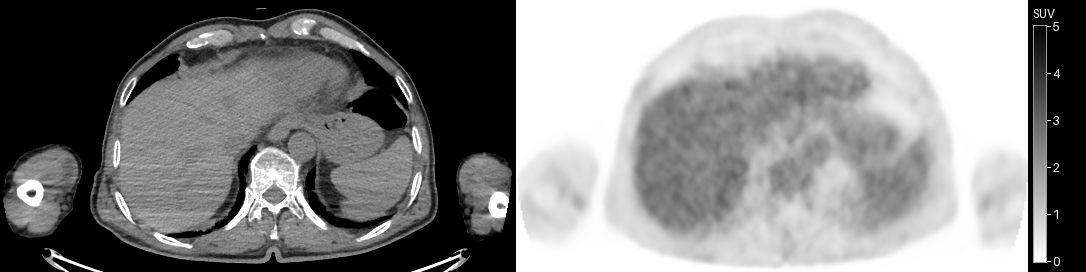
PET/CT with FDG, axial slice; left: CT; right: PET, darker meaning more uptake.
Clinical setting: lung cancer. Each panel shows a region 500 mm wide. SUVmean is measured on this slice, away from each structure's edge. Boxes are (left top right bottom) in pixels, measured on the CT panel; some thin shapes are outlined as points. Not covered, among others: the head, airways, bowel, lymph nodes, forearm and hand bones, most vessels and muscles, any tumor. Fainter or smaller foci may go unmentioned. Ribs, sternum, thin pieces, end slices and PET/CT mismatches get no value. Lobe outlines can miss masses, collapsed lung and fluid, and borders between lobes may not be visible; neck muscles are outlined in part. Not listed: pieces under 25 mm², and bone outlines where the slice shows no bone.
Lower chest and upper abdomen.
| Structure | Location | Uptake |
|---|---|---|
| liver | (120 61 277 232) | SUVmean 2.5 |
| left lower lobe | outline 311,192 326,212 340,219 359,222 362,226 338,226 326,220 312,207 309,201 and (306 170 313 189) | - |
| right lower lobe | (215 179 245 227) and (240 150 253 175) and (178 232 202 237) | - |
| right middle lobe | outline 172,55 176,55 179,62 174,69 154,78 136,94 131,95 147,71 161,59 | - |
| left upper lobe | outline 352,50 376,62 396,82 405,103 390,87 369,81 | - |
| spleen | (331 136 411 218) | SUVmean 2.2 |
| stomach | (312 107 384 164) | SUVmean 2.0 |
| myocardium | (325 67 347 91) | - |
| right ventricle | (288 56 327 93) | SUVmean 1.9 |
| aorta | (288 132 316 160) | SUVmean 2.1 |
| inferior vena cava | (231 132 250 149) | SUVmean 1.9 |
| left deep back muscles | (281 215 337 247) | SUVmean 0.8 |
| right deep back muscles | (217 216 270 248) | SUVmean 0.9 |
| left humerus | (489 192 508 217) | SUVmean 0.5 |
| right humerus | (17 179 43 205) | SUVmean 0.6 |
| vertebrae (parts of two levels) | (248 149 302 220) and (271 227 276 238) | SUVmean 2.1 |
| right ribs | (120 78 134 106) and (114 141 119 167) and (226 189 253 228) and (116 193 132 222) and (155 234 191 247) | - |
| left ribs | (397 78 411 102) and (412 129 420 152) and (409 175 420 204) and (296 187 325 228) and (357 223 388 240) | - |